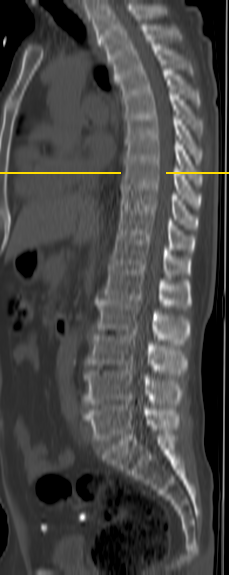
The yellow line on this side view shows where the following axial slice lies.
The line runs through the body of T9.
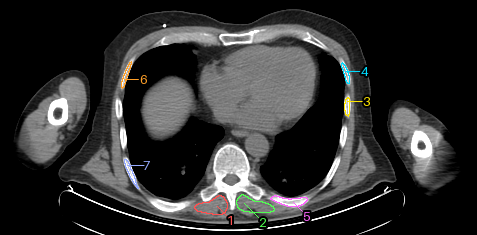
Axial CT, soft-tissue window.
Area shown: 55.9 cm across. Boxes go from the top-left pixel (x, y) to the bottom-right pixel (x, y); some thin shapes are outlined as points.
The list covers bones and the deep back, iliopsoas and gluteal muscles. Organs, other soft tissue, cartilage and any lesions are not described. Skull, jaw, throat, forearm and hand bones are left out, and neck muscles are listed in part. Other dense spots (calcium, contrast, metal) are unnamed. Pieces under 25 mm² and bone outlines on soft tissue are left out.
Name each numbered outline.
1: right deep back muscles
2: left deep back muscles
3: left 6th rib
4: left 5th rib
5: left 9th rib
6: right 5th rib
7: right 8th rib
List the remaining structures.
Part of T8: (226, 192) to (235, 207)
T9 vertebra: (201, 145) to (260, 200)
Left 4th rib: (305, 34) to (325, 48)
Left 7th rib: (340, 127) to (346, 146)
Left 8th rib: (321, 158) to (339, 188)
Right 4th rib: (160, 38) to (164, 43)
Right 6th rib: (116, 100) to (121, 118)
Right 7th rib: (121, 129) to (125, 148)
Right 9th rib: (152, 200) to (188, 211)
Sternum: (219, 32) to (253, 45)
Left humerus: (411, 130) to (431, 157)
Right humerus: (48, 98) to (67, 124)